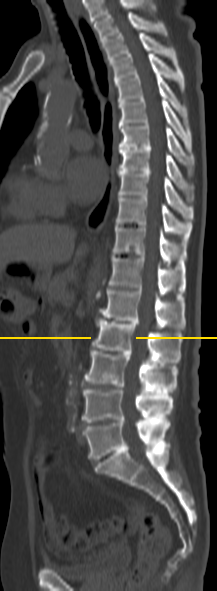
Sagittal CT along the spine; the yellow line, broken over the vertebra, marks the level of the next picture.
Level: L2.
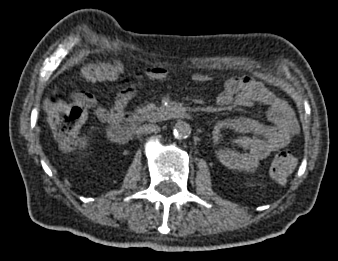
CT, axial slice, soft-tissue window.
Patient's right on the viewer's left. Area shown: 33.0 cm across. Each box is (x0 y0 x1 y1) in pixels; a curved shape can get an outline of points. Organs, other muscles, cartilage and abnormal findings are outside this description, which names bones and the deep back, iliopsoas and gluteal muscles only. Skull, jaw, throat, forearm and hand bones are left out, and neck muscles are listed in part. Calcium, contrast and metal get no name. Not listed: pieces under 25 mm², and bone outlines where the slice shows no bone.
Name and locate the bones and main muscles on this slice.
[{"structure": "L2", "location": "outline 156,143 162,146 172,144 184,150 187,154 185,189 208,204 196,200 169,203 165,221 167,233 159,230 165,204 161,200 133,197 151,185 146,152"}, {"structure": "left rib 10", "location": "(305 110 310 122)"}, {"structure": "left rib 11", "location": "(299 160 305 174)"}, {"structure": "left rib 12", "location": "(257 206 269 210)"}, {"structure": "right rib 9", "location": "(42 65 51 76)"}, {"structure": "right rib 10", "location": "(31 109 36 126)"}, {"structure": "right rib 11", "location": "(42 160 50 174)"}, {"structure": "right rib 12", "location": "(80 197 91 202)"}, {"structure": "left paraspinal muscles", "location": "(171 206 244 236)"}, {"structure": "right paraspinal muscles", "location": "(89 201 159 230)"}, {"structure": "left psoas muscle", "location": "(194 160 212 194)"}, {"structure": "right psoas muscle", "location": "(123 155 139 188)"}]